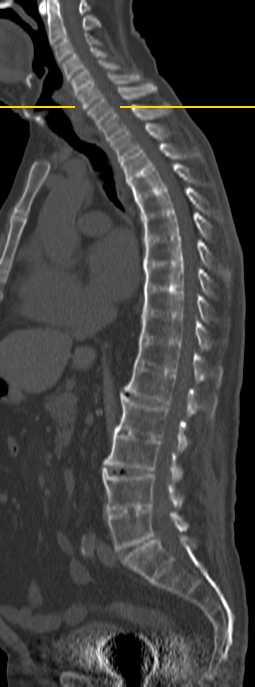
Sagittal CT along the spine; the yellow line, broken over the vertebra, marks the level of the next picture.
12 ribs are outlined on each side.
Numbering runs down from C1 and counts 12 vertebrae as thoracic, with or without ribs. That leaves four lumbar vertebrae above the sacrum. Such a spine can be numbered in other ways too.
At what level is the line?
The slice is at C7.
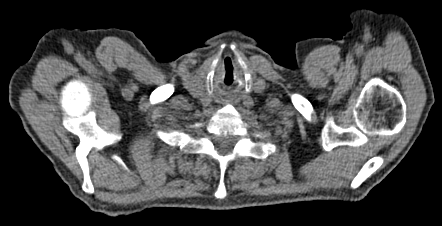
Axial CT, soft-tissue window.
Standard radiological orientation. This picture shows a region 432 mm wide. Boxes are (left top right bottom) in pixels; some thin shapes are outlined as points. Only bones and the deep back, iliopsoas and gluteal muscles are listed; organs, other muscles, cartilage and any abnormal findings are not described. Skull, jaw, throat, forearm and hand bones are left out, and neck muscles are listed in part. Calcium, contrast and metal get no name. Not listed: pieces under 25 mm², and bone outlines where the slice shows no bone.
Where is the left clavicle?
At (292 94 312 120).
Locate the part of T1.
Outline 193,139 209,140 217,156 232,156 223,171 226,193 223,196 216,196 222,172 219,159 207,152 181,150 187,140 and (234 139 267 158).
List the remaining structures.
Right deep back muscles: (181 156 215 184)
Right 1st rib: (159 132 188 146)
Right humerus: (60 80 92 117)
Left 1st rib: (265 144 273 151)
Left scapula: (322 119 368 150) and (352 156 383 187)
Left deep back muscles: (230 157 264 187)
Part of C6: (217 105 238 115)
C7 vertebra: (191 116 266 136)
Right clavicle: (150 84 173 104)
Right scapula: outline 89,111 93,111 100,127 120,135 119,139 98,150 89,151 91,192 83,189 84,175 76,157 80,139 63,123 64,116 77,118
Left humerus: (353 78 405 135)